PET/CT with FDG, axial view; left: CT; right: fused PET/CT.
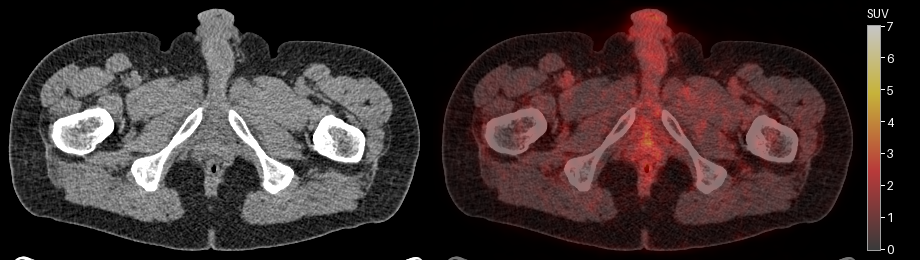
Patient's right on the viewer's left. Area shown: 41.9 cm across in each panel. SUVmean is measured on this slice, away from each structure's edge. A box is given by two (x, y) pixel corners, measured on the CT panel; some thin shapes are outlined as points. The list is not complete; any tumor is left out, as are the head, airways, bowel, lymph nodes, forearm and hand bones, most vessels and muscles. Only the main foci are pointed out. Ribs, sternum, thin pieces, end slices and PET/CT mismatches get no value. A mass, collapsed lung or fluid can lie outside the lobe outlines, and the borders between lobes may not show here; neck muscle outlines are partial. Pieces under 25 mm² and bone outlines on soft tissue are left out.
Pelvic level.
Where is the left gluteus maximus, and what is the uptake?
At (245, 174)-(362, 223); SUVmean about 0.7.
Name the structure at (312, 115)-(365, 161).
Left femur, SUVmean about 0.8.
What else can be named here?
Right iliopsoas: (100, 94)-(119, 112); SUVmean about 1.0
Left iliopsoas: (311, 107)-(325, 119)
Left inferior pubic (ischiopubic) ramus and ischium: outline (229, 110) (241, 117) (266, 156) (293, 171) (287, 186) (275, 193) (266, 190) (262, 165) (231, 126); SUVmean about 0.8
Right gluteus maximus: (51, 160)-(181, 219); SUVmean about 0.6
Right inferior pubic (ischiopubic) ramus and ischium: outline (197, 108) (201, 108) (198, 126) (170, 151) (162, 163) (156, 189) (146, 190) (140, 186) (132, 173) (132, 163) (164, 150); SUVmean about 0.8
Right femur: (52, 108)-(113, 154); SUVmean about 0.7